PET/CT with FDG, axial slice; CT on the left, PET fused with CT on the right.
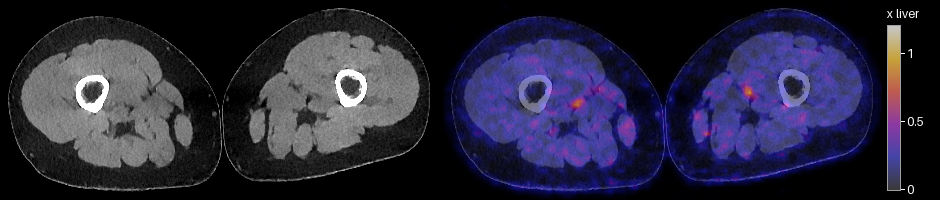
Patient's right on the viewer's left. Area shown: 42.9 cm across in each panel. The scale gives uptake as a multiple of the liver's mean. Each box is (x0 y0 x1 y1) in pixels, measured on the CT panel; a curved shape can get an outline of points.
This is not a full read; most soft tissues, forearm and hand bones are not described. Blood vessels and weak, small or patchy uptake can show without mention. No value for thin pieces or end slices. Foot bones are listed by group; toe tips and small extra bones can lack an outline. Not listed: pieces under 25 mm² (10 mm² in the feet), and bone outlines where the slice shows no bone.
Thighs.
Left femur, (335 68 368 107), about 0.1 x liver. Right femur, (75 74 108 111), about 0.1 x liver.